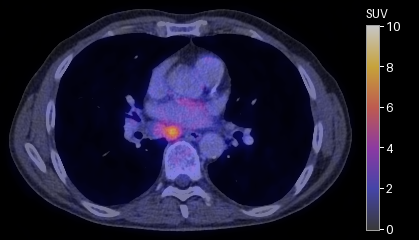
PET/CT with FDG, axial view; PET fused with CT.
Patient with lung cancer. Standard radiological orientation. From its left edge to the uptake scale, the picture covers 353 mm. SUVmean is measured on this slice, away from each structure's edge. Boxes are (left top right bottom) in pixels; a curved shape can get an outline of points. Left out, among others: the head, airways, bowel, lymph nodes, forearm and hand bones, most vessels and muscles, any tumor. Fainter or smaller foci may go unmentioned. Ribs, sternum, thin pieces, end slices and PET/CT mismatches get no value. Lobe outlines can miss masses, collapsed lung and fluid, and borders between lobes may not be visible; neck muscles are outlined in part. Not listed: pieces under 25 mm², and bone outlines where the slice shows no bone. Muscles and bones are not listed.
The slice passes through the chest.
Left lower lobe, (209 105 313 205), SUVmean 0.4. Right lower lobe, (55 122 166 205), SUVmean 0.4. Right middle lobe, (56 45 151 126), SUVmean 0.4. Left upper lobe, (193 35 308 126), SUVmean 0.3. The right upper lobe is at (90 33 186 68), SUVmean 0.3. Left atrium (160 101 206 124): SUVmean 2.4. Right atrium, (147 64 165 92), SUVmean 1.9. Aorta, (167 72 202 97) and (200 133 223 158), SUVmean 1.7. Main pulmonary artery, (193 56 223 84), SUVmean 1.4.
Focal uptake in the chest, near the midline, next to the spine and the right lower lobe, at (154 129 180 142): peak SUV 6.5 in this picture.